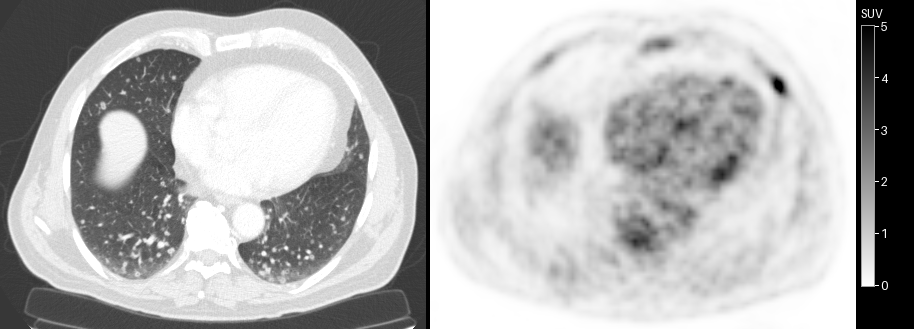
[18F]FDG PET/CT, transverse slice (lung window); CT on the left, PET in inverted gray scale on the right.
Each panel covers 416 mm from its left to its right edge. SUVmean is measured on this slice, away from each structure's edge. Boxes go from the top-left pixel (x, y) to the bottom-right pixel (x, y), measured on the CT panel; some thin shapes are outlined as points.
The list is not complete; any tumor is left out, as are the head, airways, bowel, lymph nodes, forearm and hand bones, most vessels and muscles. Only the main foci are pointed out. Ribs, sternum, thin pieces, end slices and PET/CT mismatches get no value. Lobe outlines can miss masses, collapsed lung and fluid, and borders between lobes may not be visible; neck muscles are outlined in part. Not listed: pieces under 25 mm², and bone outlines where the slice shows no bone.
Lower chest and upper abdomen.
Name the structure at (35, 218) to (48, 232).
Right scapula.
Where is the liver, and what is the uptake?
At (101, 112) to (145, 176); SUVmean 2.4.
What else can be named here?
Right ribs: outline (136, 41) (139, 42) (138, 52) (130, 54) (108, 71) (103, 71) (104, 67) (113, 58) (126, 47) (129, 46) (130, 48) (131, 44) and (70, 91) to (85, 128) and (64, 154) to (69, 188) and outline (73, 229) (76, 229) (83, 245) (99, 264) (103, 276) (90, 265) (89, 261) (81, 253) (77, 241) (73, 237) and (164, 247) to (188, 273)
Right lower lobe: (70, 131) to (196, 279); SUVmean 0.6, well below the liver
Vertebrae (parts of three levels): (196, 206) to (217, 216) and (187, 222) to (229, 253) and (185, 263) to (229, 278) and (198, 291) to (203, 298); SUVmean 2.8
Left deep back muscles: (209, 275) to (257, 302); SUVmean 0.7
Left ribs: outline (324, 48) (326, 48) (327, 54) (330, 54) (331, 59) (339, 64) (353, 81) (359, 96) (352, 91) (343, 75) (323, 60) and (369, 140) to (376, 176) and (358, 194) to (371, 225) and (228, 240) to (238, 266) and outline (338, 257) (339, 260) (336, 265) (325, 276) (303, 290) (292, 293) (292, 291) (299, 289) (309, 278)
Left ventricle: (235, 89) to (328, 179); SUVmean 2.0, below the liver
Left upper lobe: (332, 103) to (370, 177); SUVmean 0.6, well below the liver
Right ventricle: (204, 64) to (308, 125); SUVmean 1.6, below the liver
Left lower lobe: (238, 171) to (366, 281); SUVmean 0.5, well below the liver
Right atrium: (170, 91) to (217, 166); SUVmean 2.0, below the liver
Sternum: (215, 33) to (250, 50)
Left atrium: (204, 152) to (266, 191); SUVmean 2.0, below the liver
Myocardium: outline (306, 80) (320, 81) (333, 92) (337, 103) (333, 133) (319, 162) (303, 179) (291, 185) (270, 186) (267, 183) (269, 178) (293, 169) (311, 151) (326, 122) (329, 101) (322, 91) (307, 88) (290, 97) (271, 122) (260, 130) (241, 130) (240, 126) (286, 87); SUVmean 2.4, similar to the liver
Aorta: (234, 203) to (263, 236); SUVmean 2.1, similar to the liver
Right middle lobe: (73, 49) to (200, 162); SUVmean 0.4, well below the liver
Right deep back muscles: (158, 272) to (200, 297); SUVmean 0.7
A focus of increased uptake lies at the edge of a left rib, at (344, 78) to (353, 92); peak above SUV 5, the top of the scale.